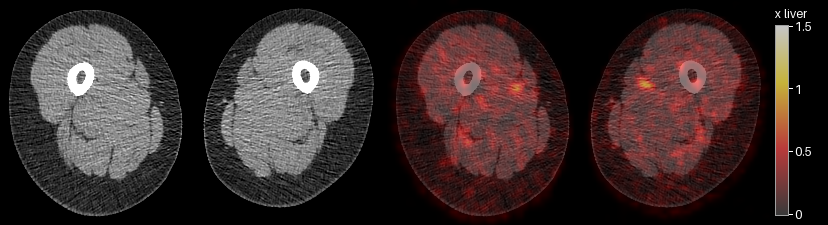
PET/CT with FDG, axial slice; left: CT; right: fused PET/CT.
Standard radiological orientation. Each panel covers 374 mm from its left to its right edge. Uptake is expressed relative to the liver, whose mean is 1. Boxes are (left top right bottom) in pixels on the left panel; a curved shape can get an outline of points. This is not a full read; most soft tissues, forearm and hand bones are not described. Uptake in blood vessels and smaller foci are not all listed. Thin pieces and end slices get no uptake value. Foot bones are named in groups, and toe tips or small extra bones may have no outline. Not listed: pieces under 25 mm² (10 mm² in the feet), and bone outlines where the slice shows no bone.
The slice passes through the thighs.
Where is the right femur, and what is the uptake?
At (67 62 94 95); mean uptake 0.2 times the liver's.
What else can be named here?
Left femur: (292 60 319 93); mean uptake 0.2 times the liver's